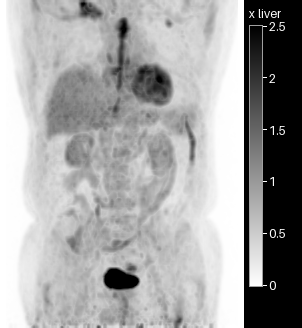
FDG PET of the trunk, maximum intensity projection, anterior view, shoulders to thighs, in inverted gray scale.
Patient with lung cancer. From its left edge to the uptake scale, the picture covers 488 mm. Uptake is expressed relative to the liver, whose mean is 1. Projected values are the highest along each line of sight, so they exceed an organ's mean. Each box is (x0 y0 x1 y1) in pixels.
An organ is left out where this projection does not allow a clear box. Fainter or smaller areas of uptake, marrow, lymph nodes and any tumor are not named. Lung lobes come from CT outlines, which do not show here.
[{"structure": "heart", "location": "(98 59 172 113)", "uptake": "peak above 2.5 times the liver's mean, the top of the scale"}, {"structure": "liver", "location": "(44 65 140 145)", "uptake": "projected value about 1.1 x the liver's mean"}, {"structure": "right kidney", "location": "(62 129 96 175)", "uptake": "peak uptake 1.5 times the liver's mean"}, {"structure": "urinary bladder", "location": "(101 267 139 290)", "uptake": "peak above 2.5 times the liver's mean, the top of the scale"}]
There is a focus of increased uptake in the chest, near the midline (peak above 2.5 times the liver's mean, the top of the scale), at (117 17 129 38). Focal uptake in the chest, near the midline, at (117 40 125 55): peak above 2.5 times the liver's mean, the top of the scale. Focal uptake in the chest, near the midline, at (118 57 123 65): peak above 2.5 times the liver's mean, the top of the scale. Focal uptake in the lower neck, right of the midline, at (78 0 102 18): peak above 2.5 times the liver's mean, the top of the scale.